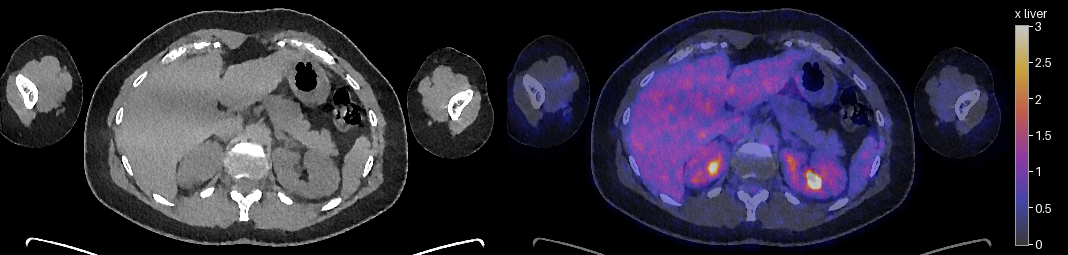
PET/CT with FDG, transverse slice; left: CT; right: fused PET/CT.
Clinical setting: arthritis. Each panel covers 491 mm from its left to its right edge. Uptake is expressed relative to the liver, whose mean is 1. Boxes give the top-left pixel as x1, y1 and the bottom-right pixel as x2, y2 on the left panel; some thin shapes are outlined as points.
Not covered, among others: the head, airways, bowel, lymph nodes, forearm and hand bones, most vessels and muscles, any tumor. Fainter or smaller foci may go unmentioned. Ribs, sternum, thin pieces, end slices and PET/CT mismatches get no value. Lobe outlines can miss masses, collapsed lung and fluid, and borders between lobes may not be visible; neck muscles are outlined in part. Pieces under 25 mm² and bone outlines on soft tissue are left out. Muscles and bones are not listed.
Abdomen.
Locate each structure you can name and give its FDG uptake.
Left adrenal: x1=276 y1=131 x2=291 y2=144. Left kidney x1=275 y1=148 x2=340 y2=198: about 1.3 x liver. Right kidney at x1=176 y1=142 x2=221 y2=185. Liver x1=123 y1=48 x2=301 y2=198: here 1.0 times the whole liver's mean. The pancreas is at x1=262 y1=94 x2=335 y2=153, about 0.5 x liver. Spleen, x1=344 y1=137 x2=369 y2=189, about 0.8 x liver. The stomach with its contents is at x1=282 y1=56 x2=329 y2=104, about 0.3 x liver. Aorta, x1=247 y1=123 x2=269 y2=142, about 0.7 x liver. IVC x1=215 y1=119 x2=241 y2=138: about 0.7 x liver. The portal or splenic vein is at x1=209 y1=108 x2=217 y2=113.
On PET there is increased uptake at x1=299 y1=170 x2=314 y2=189, in or next to the left kidney (peak above the display maximum of 3 x liver). Increased uptake in or close to the right kidney lies at x1=201 y1=161 x2=211 y2=174; peak above the display maximum of 3 x liver.